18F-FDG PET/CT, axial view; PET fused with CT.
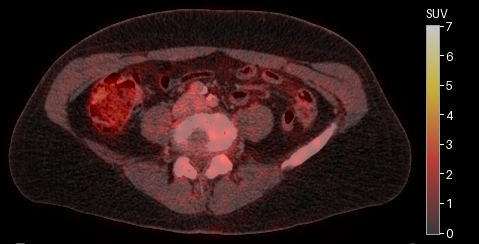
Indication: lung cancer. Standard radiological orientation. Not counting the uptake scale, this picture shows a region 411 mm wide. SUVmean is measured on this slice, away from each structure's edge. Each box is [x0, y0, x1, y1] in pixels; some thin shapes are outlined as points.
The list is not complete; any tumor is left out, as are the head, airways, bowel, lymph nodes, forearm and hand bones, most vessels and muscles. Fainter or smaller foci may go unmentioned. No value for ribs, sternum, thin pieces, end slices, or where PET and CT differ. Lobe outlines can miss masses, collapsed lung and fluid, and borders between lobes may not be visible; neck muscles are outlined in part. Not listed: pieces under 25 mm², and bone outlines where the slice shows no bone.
Lower abdomen, at the iliac crests.
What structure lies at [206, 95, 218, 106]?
Left common iliac artery.
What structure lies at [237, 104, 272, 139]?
Left psoas, SUVmean 1.0.
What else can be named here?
Left common iliac vein: [194, 97, 205, 108]
Right common iliac vein: [173, 95, 193, 116]; SUVmean 1.7
Right deep back muscles: [126, 166, 198, 211]; SUVmean 0.8
Vertebrae (parts of two levels): [174, 113, 235, 149] and [213, 155, 232, 169] and [174, 157, 187, 172] and [177, 163, 195, 177] and [206, 163, 227, 177]; SUVmean 1.7
Left ilium: outline 331,123 336,123 336,126 318,151 296,165 280,168 294,152 318,137
Right psoas: [142, 104, 170, 143]; SUVmean 1.1
Left deep back muscles: [210, 166, 276, 211]; SUVmean 0.8
Right common iliac artery: [190, 81, 205, 96]